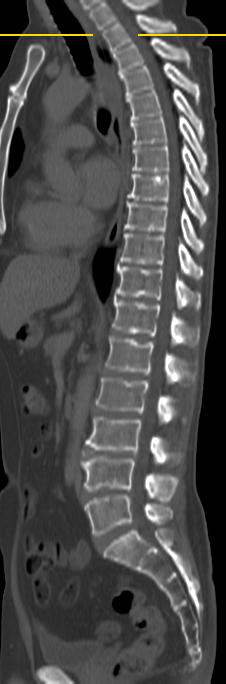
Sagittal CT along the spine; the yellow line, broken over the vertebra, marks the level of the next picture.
Level: T2.
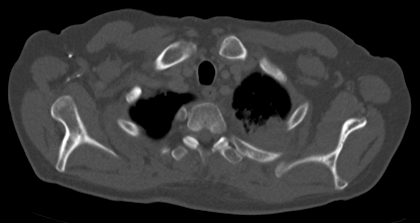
Axial CT, bone window.
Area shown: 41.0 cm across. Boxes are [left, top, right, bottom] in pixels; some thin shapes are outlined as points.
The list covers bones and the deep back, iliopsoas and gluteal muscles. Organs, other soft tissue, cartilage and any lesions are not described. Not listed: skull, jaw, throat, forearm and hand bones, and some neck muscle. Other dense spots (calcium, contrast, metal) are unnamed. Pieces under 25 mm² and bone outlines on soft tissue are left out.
The T2 vertebra is at [187, 103, 225, 132] and [183, 139, 205, 163]. The part of T3 is at [212, 136, 240, 163] and [172, 147, 186, 158] and [184, 136, 197, 145]. Left 1st rib: [260, 59, 286, 82]. Left 2nd rib: [287, 104, 306, 129]. Left 3rd rib at outline 231,137 264,152 280,154 271,160 260,162 243,155 231,141. Right 1st rib at [126, 87, 141, 103]. The right 2nd rib is at [118, 119, 138, 135] and [180, 109, 186, 117]. Right 3rd rib: [161, 147, 167, 152]. Left clavicle: [220, 36, 248, 60]. Right clavicle: [152, 42, 194, 70]. Left scapula: outline 350,117 362,117 366,123 346,138 338,157 336,170 346,182 343,188 337,189 330,170 317,162 295,164 298,166 289,170 294,171 277,171 277,165 287,157 289,162 330,150 336,144 343,122. Right scapula: outline 63,95 73,99 91,136 110,152 80,145 69,155 64,170 60,171 56,168 57,152 65,129 50,111 54,101. Left deep back muscles: [210, 156, 242, 182]. Right deep back muscles at [167, 152, 200, 177].